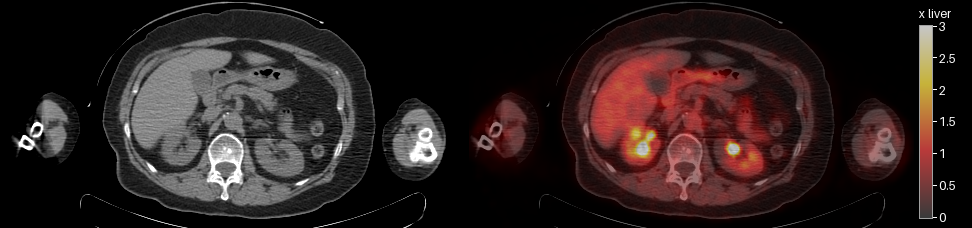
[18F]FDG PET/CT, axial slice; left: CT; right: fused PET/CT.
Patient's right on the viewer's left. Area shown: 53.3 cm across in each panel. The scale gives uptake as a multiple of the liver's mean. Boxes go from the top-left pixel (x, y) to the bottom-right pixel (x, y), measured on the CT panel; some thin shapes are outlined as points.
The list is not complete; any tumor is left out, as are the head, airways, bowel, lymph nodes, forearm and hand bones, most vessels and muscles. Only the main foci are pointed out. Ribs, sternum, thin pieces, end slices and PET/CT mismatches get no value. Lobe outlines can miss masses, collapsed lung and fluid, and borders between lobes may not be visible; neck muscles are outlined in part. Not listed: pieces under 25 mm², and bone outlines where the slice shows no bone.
Abdominal level.
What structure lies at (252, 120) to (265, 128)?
Left adrenal gland.
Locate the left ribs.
At (335, 143) to (341, 156) and (295, 179) to (307, 185).
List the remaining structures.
Right psoas: (200, 154) to (207, 167)
Vertebrae (parts of two levels): (207, 134) to (242, 183) and (213, 176) to (236, 199)
Left kidney: (255, 139) to (304, 175); mean uptake 1.1 times the liver's
Right deep back muscles: (162, 177) to (218, 199); mean uptake 0.5 times the liver's
Pancreas: (223, 84) to (275, 109); mean uptake 0.5 times the liver's
Left psoas: (245, 153) to (251, 168)
Right ribs: (125, 122) to (128, 137) and (147, 164) to (155, 171)
Left deep back muscles: (231, 179) to (285, 204); mean uptake 0.4 times the liver's
Right kidney: (161, 123) to (201, 165); mean uptake 1.6 times the liver's
Liver: (132, 50) to (231, 148) and (243, 51) to (273, 64); mean uptake on this slice 1.0 times the whole liver's mean
Aorta: (224, 111) to (241, 129); mean uptake 0.9 times the liver's
Stomach: (230, 66) to (296, 91); mean uptake 0.6 times the liver's
Inferior vena cava: (202, 106) to (220, 120)
Gallbladder: (192, 70) to (210, 95); mean uptake 0.4 times the liver's
Increased uptake in or close to the left kidney lies at (268, 143) to (280, 155); peak above 3 times the liver's mean, the top of the scale. On PET there is increased uptake at (174, 130) to (180, 138) and (175, 131) to (195, 156), in or next to the right kidney (brightest of these: peak above 3 times the liver's mean, the top of the scale).